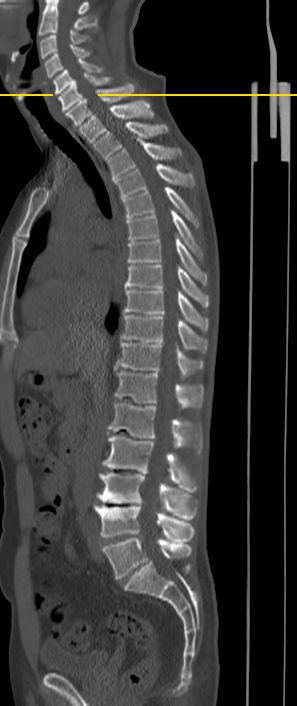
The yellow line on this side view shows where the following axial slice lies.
The line crosses the C6 vertebral body.
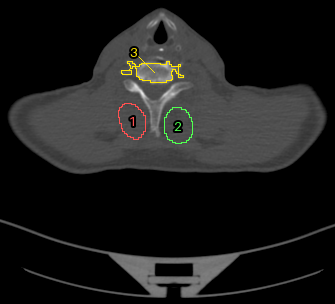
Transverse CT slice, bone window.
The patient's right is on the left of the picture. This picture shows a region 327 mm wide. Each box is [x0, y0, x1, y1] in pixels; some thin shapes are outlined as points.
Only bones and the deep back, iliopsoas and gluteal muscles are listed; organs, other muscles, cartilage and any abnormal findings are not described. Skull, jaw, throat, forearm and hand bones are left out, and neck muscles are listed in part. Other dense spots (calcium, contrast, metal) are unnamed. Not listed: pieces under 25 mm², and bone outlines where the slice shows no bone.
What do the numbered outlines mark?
1: right deep back muscles (part)
2: left deep back muscles (part)
3: C6 vertebra
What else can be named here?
Part of C7: outline 126,80 134,81 152,100 157,100 178,81 188,81 191,86 181,89 163,104 156,136 154,131 150,131 149,107 138,91 126,88